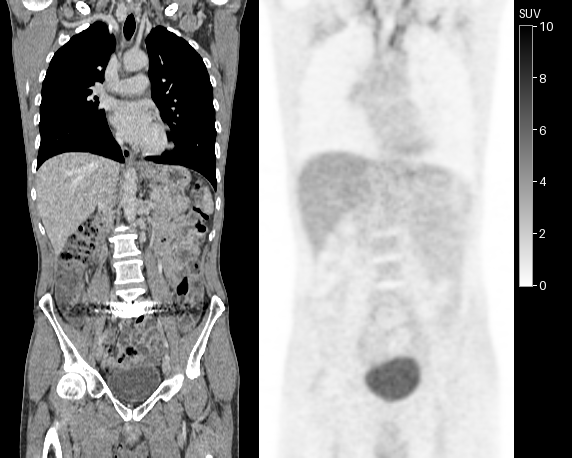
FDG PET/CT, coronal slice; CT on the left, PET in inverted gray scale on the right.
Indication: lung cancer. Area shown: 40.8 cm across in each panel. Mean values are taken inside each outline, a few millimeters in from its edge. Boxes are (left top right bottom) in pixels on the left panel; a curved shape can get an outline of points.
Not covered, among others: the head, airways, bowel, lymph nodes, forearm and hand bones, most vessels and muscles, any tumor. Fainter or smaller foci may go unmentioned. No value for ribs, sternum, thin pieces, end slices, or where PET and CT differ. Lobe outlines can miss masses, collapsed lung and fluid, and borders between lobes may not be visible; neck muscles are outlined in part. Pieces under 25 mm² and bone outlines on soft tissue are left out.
The plane lies in the middle of the trunk.
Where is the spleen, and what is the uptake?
At (202 186 213 213); SUVmean 1.7, below the liver.
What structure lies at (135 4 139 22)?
Left thyroid lobe.
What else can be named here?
Left iliopsoas: outline 148,255 150,255 156,271 167,289 168,312 171,320 175,323 176,331 180,338 197,327 205,313 207,313 206,324 193,343 181,371 172,369 168,340 164,331 164,315 160,311 160,298 154,296 150,290 147,271 and (186 392 203 418); SUVmean 1.0
Left upper lobe: (145 26 214 140); SUVmean 0.6, well below the liver
Urinary bladder: (108 362 159 401); peak SUV 6.5 in this picture
Left humerus: (212 0 226 5)
Left hip bone: outline 177,374 182,374 183,378 180,388 170,399 165,401 160,397 138,421 133,419 134,409 143,404 160,386 162,381; SUVmean 1.2
Stomach: (141 165 190 192); SUVmean 2.4, below the liver
Right thyroid lobe: (116 4 125 20)
Right iliac artery: (98 330 105 344) and (111 317 113 320)
Right upper lobe: (42 23 113 91); SUVmean 0.5, well below the liver
Right gluteus minimus: (46 321 60 373); SUVmean 0.8
Left lower lobe: (151 126 215 189) and (145 158 149 159); SUVmean 0.5, well below the liver
Left external iliac artery: (164 353 168 359)
Right iliac vein: (109 291 116 303)
Right humerus: (22 0 51 10); SUVmean 0.4
Right clavicle: (76 0 88 14); SUVmean 0.8
Vertebrae (parts of four levels): (115 225 127 230) and (108 235 140 256) and (113 259 143 282) and (116 289 143 309); SUVmean 1.9
Left iliac vein: (139 297 143 301)
Left external iliac or femoral vein: (161 359 170 373); SUVmean 1.6, below the liver
Liver: (36 152 105 254) and (116 163 118 172); SUVmean 2.9
Left femur: (205 454 212 457)
Left gluteus minimus: (202 328 219 388); SUVmean 0.8
Right femur: (56 374 85 399) and (42 422 61 457); SUVmean 0.7
Right external iliac vein: (95 345 102 359)
Aorta: (122 165 137 220) and (124 51 147 70); SUVmean 2.1, below the liver
Left clavicle: (165 4 176 16); SUVmean 0.8
Pancreas: (151 184 189 211); SUVmean 2.0, below the liver
Left gluteus medius: (212 317 233 384); SUVmean 0.9
Left ilium: outline 213,295 220,298 223,309 215,317 208,332 208,337 198,362 199,373 196,376 188,376 186,374 188,357 207,324; SUVmean 1.1
Right lower lobe: (36 109 122 166); SUVmean 0.6, well below the liver
Portal and splenic vein: (150 193 154 198)
Right iliopsoas: (57 272 107 363) and (61 405 74 421); SUVmean 0.9
Left ribs: (168 28 179 35) and (188 41 197 48) and (202 58 209 67) and (209 75 215 85) and (213 99 217 110) and (215 122 220 132) and (215 143 219 157) and (216 169 219 179) and (216 197 219 207) and (209 231 214 239)
Inferior vena cava: (97 160 115 226) and (117 139 121 144); SUVmean 2.6, similar to the liver
Right ribs: (76 24 88 33) and (59 34 68 44) and (46 53 52 61) and (39 71 44 82) and (35 94 40 104) and (34 114 39 125) and (35 135 39 147) and (32 160 36 172) and (31 188 34 198) and (39 223 44 232)
Pulmonary artery: (105 75 148 95); SUVmean 2.1, below the liver
Right gluteus medius: (28 317 46 386); SUVmean 0.8
Right middle lobe: (40 88 104 119); SUVmean 0.5, well below the liver
Right hip bone: outline 45,293 50,295 51,307 56,322 74,345 79,356 100,375 107,389 110,390 110,395 129,409 130,418 126,421 117,412 110,395 106,393 99,397 92,397 87,388 87,381 84,378 83,380 77,374 68,374 65,371 64,351 61,348 61,343 55,328 39,305 39,300; SUVmean 1.1
Left iliac artery: (144 298 152 305)
Left atrium: (111 101 152 142); SUVmean 1.9, below the liver
Myocardium: (141 122 168 155); SUVmean 2.1, below the liver
Left ventricle: (143 128 156 145)
Focal uptake in the lower neck, right of the midline, next to the right thyroid lobe, at (106 0 117 20): peak SUV 5.6 in this picture. Focal uptake in the chest, left of the midline, at (130 24 145 46): peak SUV 5.5 in this picture. Focal uptake in the lower neck, left of the midline, at (144 0 149 5): peak SUV 4.8 in this picture.